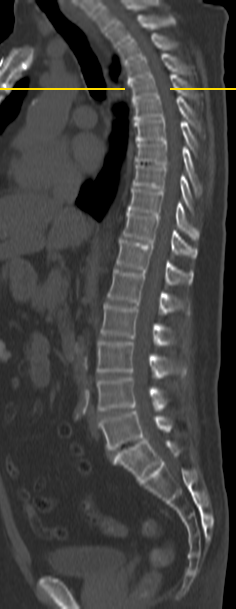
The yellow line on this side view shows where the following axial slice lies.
The slice is at T5.
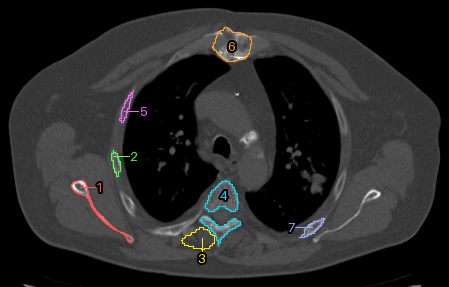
CT, axial slice, bone window.
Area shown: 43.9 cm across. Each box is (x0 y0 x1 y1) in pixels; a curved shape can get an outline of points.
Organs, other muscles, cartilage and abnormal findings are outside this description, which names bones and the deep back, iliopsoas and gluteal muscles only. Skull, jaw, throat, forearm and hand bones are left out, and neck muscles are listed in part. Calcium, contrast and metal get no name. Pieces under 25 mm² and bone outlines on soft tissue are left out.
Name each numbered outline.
1: right scapula
2: right 4th rib
3: right deep back muscles
4: T5 vertebra
5: right 3rd rib
6: sternum
7: left 5th rib
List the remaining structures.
Part of T6: (184 229 194 234)
Left 3rd rib: (332 95 346 134)
Left 4th rib: (335 170 344 200)
Right 2nd rib: (165 60 177 66)
Right 5th rib: (121 192 133 216)
Right 6th rib: outline 201,208 202,212 198,218 180,233 176,235 153,233 153,230 159,227 172,226 193,217
Left scapula: outline 370,189 379,191 380,195 365,202 358,214 345,225 314,240 322,232 335,229 349,219 358,210 363,197
Left deep back muscles: (224 230 258 254)